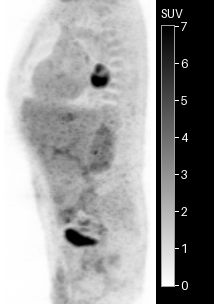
FDG PET maximum intensity projection (MIP), lateral view, front of the body on the left, from the shoulders to the upper thighs; darker means more uptake.
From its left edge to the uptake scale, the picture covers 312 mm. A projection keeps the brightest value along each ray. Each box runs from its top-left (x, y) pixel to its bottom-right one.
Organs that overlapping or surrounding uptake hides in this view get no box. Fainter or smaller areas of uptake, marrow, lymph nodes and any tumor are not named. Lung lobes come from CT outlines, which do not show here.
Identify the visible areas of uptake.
Heart, (28, 60) to (90, 108), peak SUV 3.3 in this picture. The liver is at (18, 99) to (106, 186), projected value about SUV 3.0. The urinary bladder is at (59, 227) to (97, 250), peak above SUV 7, the top of the scale. The kidney region is at (82, 122) to (114, 177), peak SUV 5.3 in this picture.
Focal uptake at the level of the chest, at (89, 62) to (110, 88): peak above SUV 7, the top of the scale.
Further increased uptake at (80, 165) to (88, 175), (63, 208) to (73, 214) and (64, 216) to (70, 223) (highest among them: peak SUV 5.0 in this picture) lies outside the named organs, though on this projection it may overlap them. There is also increased uptake at (52, 146) to (72, 160) on this projection (peak SUV 4.9 in this picture).